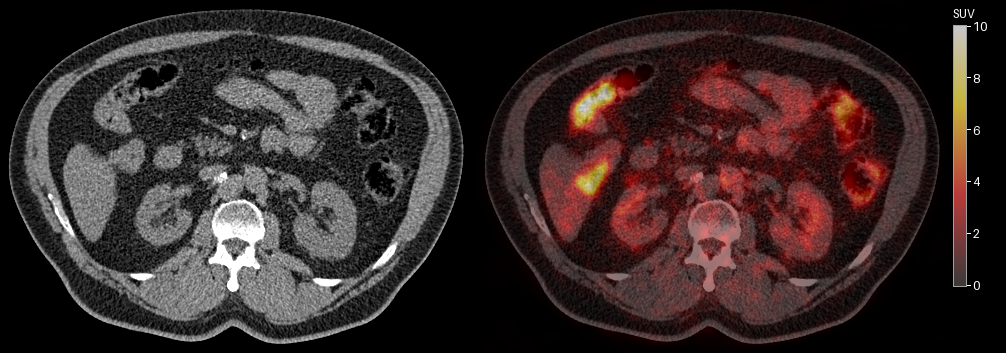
PET/CT with FDG, axial slice; CT on the left, PET fused with CT on the right.
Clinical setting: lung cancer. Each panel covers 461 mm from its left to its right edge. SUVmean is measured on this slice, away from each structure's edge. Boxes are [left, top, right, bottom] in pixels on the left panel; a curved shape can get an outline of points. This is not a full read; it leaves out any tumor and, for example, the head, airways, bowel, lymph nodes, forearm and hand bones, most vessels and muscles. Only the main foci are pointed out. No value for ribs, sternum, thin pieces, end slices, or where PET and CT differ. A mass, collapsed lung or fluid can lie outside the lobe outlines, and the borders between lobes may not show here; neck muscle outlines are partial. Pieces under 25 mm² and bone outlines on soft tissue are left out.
The slice passes through the abdomen.
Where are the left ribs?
At [374, 242, 396, 267] and [315, 279, 340, 284].
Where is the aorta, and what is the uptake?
At [243, 167, 266, 192]; SUVmean 3.0.
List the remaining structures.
Right ribs: [49, 195, 72, 234] and [130, 273, 151, 278]
Liver: [63, 144, 116, 241]; SUVmean 1.8 outside the focus
Left kidney: [294, 181, 356, 258]; SUVmean 2.5
Inferior vena cava: [200, 164, 223, 180]; SUVmean 1.6
Pancreas: [192, 133, 231, 155]; SUVmean 1.0
Vertebrae (parts of two levels): [209, 201, 263, 267] and outline 226,251 234,262 238,256 245,255 249,264 249,266 241,264 237,268 237,289 234,290 227,287 227,282 232,275 232,267 220,263; SUVmean 1.8
Right deep back muscles: [146, 261, 225, 314]; SUVmean 0.8
Right psoas: [194, 211, 209, 244]; SUVmean 1.6
Left psoas: [264, 213, 277, 247]; SUVmean 1.0
Left deep back muscles: [241, 262, 323, 320]; SUVmean 1.0
Right kidney: [135, 184, 191, 244]; SUVmean 2.5
On PET there is increased uptake at [336, 215, 342, 219], in or next to the left kidney (peak SUV 4.4 in this picture). Increased uptake in or close to the right kidney lies at [143, 207, 149, 213]; peak SUV 4.5 in this picture.
Focal uptake at the edge of the liver, at [98, 158, 132, 195]: peak SUV 9.3 in this picture.
There is increased uptake outside the named organs at [96, 81, 142, 128], [357, 94, 380, 128], [378, 191, 394, 201] and [394, 166, 404, 177] (brightest of these: peak above SUV 10, the top of the scale).